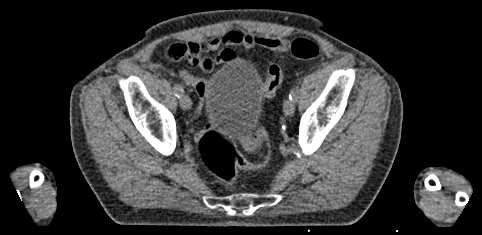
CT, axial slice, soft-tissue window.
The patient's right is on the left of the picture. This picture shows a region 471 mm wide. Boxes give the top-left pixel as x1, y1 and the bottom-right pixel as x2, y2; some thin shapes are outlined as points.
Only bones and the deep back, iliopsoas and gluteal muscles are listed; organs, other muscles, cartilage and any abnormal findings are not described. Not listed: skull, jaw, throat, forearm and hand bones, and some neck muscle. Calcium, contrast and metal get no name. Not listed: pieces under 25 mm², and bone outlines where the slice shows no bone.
The slice passes through the pelvis.
Left ilium: x1=300 y1=69 x2=354 y2=154. Right ilium: x1=120 y1=78 x2=176 y2=154. Sacrum: x1=203 y1=194 x2=280 y2=214. Left gluteus maximus: outline 374,139 376,149 368,171 348,200 340,205 299,212 286,212 280,208 284,199 336,172. Right gluteus maximus at x1=95 y1=150 x2=203 y2=211. The left gluteus medius is at outline 372,81 379,81 383,87 376,138 369,141 356,157 318,168 321,156 366,108 367,90. Right gluteus medius at outline 92,87 99,90 103,111 117,131 138,155 154,162 159,171 147,171 129,161 115,160 93,148 84,104 84,95. Left gluteus minimus: outline 361,75 373,80 363,96 359,112 339,135 326,140 327,133 349,106 355,82. The right gluteus minimus is at outline 104,81 114,82 126,117 145,138 148,148 130,140 113,120 104,100. The left iliopsoas is at outline 343,56 349,61 345,68 332,72 319,94 301,106 297,100 301,79 320,65. Right iliopsoas: outline 124,64 137,65 168,82 174,90 171,108 156,100 139,78 123,74 121,65.